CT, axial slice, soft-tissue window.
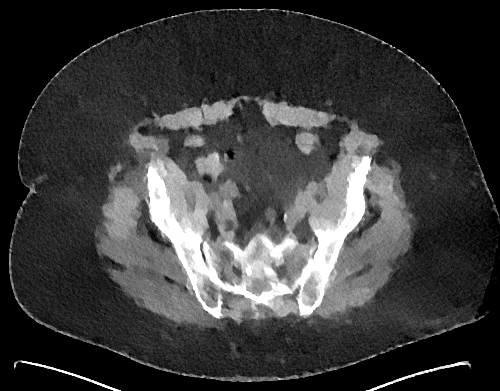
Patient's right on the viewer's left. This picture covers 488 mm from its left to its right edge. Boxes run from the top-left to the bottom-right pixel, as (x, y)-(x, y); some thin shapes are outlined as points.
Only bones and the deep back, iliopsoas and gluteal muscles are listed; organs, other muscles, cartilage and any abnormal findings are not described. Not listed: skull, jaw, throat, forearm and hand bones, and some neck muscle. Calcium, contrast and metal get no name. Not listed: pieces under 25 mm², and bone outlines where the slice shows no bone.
Pelvis.
| Structure | Location |
|---|---|
| left iliac bone | outline (364, 157) (368, 157) (369, 164) (362, 185) (362, 218) (338, 248) (323, 286) (322, 301) (314, 310) (303, 314) (298, 299) (304, 275) (312, 265) (318, 247) (316, 234) (320, 229) (334, 228) (343, 218) (350, 180) |
| right iliac bone | outline (149, 166) (162, 180) (168, 210) (181, 228) (194, 232) (199, 239) (203, 264) (216, 282) (214, 291) (219, 295) (219, 316) (214, 316) (198, 301) (175, 246) (152, 218) (147, 181) |
| sacrum | (203, 237)-(314, 305) |
| left paraspinal muscles | (266, 298)-(295, 316) |
| right paraspinal muscles | (225, 295)-(251, 317) |
| left gluteus maximus | (325, 267)-(390, 311) |
| right gluteus maximus | (109, 267)-(199, 322) |
| left gluteus medius | (334, 180)-(408, 279) |
| right gluteus medius | (102, 187)-(185, 279) |
| left gluteus minimus | (363, 167)-(385, 223) |
| right gluteus minimus | (129, 174)-(162, 240) |
| left iliopsoas muscle | (297, 149)-(359, 229) |
| right iliopsoas muscle | (154, 160)-(207, 229) |